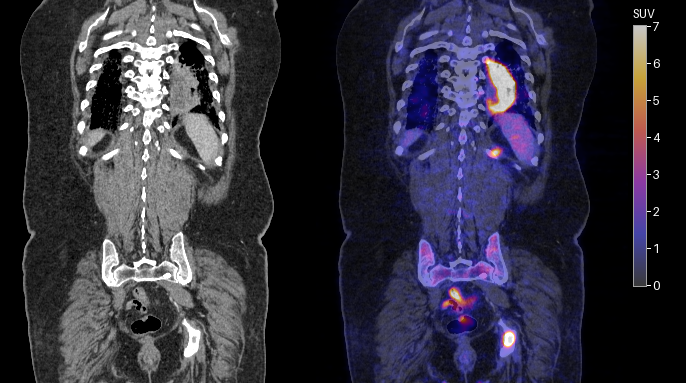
18F-FDG PET/CT, coronal slice; CT on the left, PET fused with CT on the right.
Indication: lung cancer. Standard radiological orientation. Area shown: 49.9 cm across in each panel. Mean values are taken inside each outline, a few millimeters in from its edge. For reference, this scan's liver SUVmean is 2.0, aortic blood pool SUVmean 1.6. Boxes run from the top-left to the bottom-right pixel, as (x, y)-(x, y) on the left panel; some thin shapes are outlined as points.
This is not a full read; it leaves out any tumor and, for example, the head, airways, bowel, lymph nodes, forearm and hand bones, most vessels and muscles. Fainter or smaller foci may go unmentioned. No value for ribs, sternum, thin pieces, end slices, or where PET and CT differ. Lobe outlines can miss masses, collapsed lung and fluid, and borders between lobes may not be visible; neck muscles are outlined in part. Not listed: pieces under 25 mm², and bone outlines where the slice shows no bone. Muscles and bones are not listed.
The plane lies in the back part of the trunk.
Liver at (88, 131)-(103, 145). Left lower lobe, outline (188, 41) (193, 42) (193, 45) (203, 56) (209, 90) (212, 96) (213, 110) (215, 111) (213, 120) (203, 113) (192, 112) (204, 97) (204, 84) (195, 67) (186, 58) (179, 56) (180, 46), SUVmean 0.9, below the liver. Right lower lobe (90, 50)-(121, 128): SUVmean 1.1, below the liver. The spleen is at (185, 114)-(217, 161), SUVmean 2.2, similar to the liver.
Increased uptake in the chest, left of the midline, next to the left lower lobe covers (169, 57)-(200, 113) (peak above SUV 7, the top of the scale). Focal uptake at the edge of the left hip bone, at (186, 331)-(198, 346): peak above SUV 7, the top of the scale.
There is also increased uptake at (133, 288)-(149, 303), (175, 148)-(184, 155), (127, 301)-(135, 305) and (144, 317)-(149, 321) (highest among them: peak above SUV 7, the top of the scale).